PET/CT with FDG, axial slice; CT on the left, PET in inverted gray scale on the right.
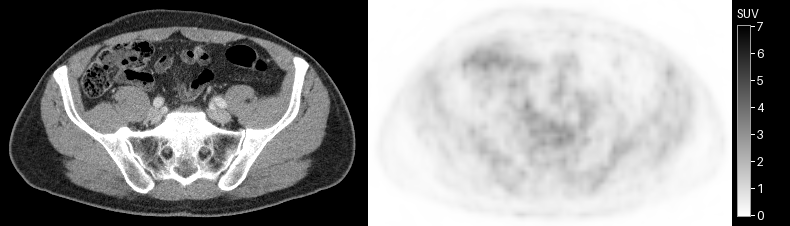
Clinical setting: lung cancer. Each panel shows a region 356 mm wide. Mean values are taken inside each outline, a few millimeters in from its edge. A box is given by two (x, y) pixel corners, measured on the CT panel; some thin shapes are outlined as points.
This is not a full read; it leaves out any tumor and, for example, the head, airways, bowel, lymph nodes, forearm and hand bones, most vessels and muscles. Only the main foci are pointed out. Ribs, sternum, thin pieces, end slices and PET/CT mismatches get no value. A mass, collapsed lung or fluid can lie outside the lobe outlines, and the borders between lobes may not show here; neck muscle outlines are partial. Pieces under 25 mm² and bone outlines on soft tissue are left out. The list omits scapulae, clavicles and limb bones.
The slice passes through the pelvis.
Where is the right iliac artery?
At (152, 97)-(162, 107).
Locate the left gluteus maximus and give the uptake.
At (240, 160)-(307, 195); mean SUV 0.5.
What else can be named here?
Left iliopsoas muscle: (225, 68)-(295, 127); mean SUV 0.8
Right gluteus maximus: (62, 160)-(127, 195); mean SUV 0.5
Left iliac artery: (216, 97)-(227, 107)
Right gluteus medius: outline (45, 102) (50, 103) (72, 130) (101, 148) (115, 163) (115, 170) (97, 169) (57, 149) (49, 141) (43, 126) (42, 105); mean SUV 0.7
Left iliac vein: (209, 108)-(230, 122)
Left gluteus medius: outline (314, 83) (322, 88) (327, 99) (327, 112) (318, 142) (304, 152) (286, 156) (267, 166) (254, 166) (269, 143) (305, 113) (306, 100); mean SUV 1.1
Right paraspinal muscles: (156, 180)-(181, 198); mean SUV 0.8
Left paraspinal muscles: (191, 182)-(216, 198); mean SUV 0.9
Right gluteus minimus: (52, 87)-(70, 124)
Right iliac vein: (146, 107)-(159, 119)
Left pelvic bone: outline (294, 57) (301, 57) (307, 63) (295, 116) (265, 142) (241, 183) (231, 189) (222, 189) (220, 179) (239, 155) (246, 130) (272, 127) (288, 109) (296, 86); mean SUV 1.6
Sacrum: (123, 111)-(244, 186); mean SUV 1.5
Right pelvic bone: outline (63, 65) (67, 68) (68, 87) (79, 115) (102, 133) (113, 134) (124, 128) (125, 146) (151, 180) (150, 189) (139, 192) (128, 184) (119, 165) (102, 143) (72, 121) (65, 109) (62, 90) (54, 78) (54, 71); mean SUV 1.4
Right iliopsoas muscle: (72, 87)-(148, 130); mean SUV 0.8